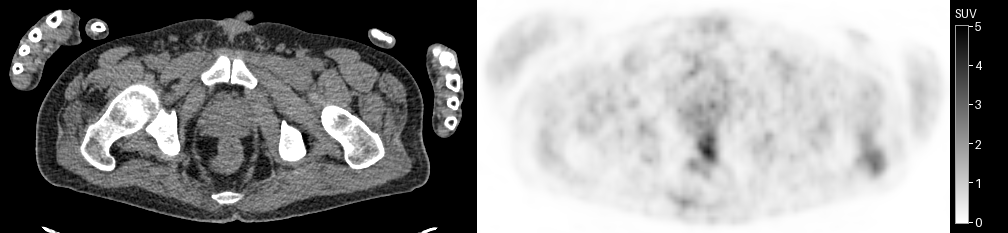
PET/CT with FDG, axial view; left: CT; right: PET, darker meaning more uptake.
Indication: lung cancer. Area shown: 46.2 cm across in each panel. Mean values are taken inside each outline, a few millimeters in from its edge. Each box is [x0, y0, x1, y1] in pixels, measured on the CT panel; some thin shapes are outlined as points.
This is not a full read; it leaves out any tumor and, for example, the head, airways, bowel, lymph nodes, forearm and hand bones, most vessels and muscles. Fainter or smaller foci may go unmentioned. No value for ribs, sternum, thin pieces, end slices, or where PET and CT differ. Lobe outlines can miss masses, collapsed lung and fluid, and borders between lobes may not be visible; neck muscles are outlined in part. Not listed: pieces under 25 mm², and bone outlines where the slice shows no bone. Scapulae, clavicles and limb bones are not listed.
The slice passes through the pelvis.
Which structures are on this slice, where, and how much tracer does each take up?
The left iliac or femoral artery is at [313, 61, 320, 67]. Right iliac or femoral artery at [145, 54, 155, 66]. Right iliac or femoral vein at [156, 54, 166, 63]. Left gluteus maximus [247, 162, 400, 209]: SUVmean about 0.6. Right gluteus maximus, [81, 162, 201, 204], SUVmean about 0.5. Left iliopsoas, [319, 70, 351, 103], SUVmean about 0.7. Right iliopsoas [115, 59, 144, 80]: SUVmean about 0.6. Left hip bone [280, 121, 305, 160] and [231, 57, 256, 89]: SUVmean about 1.1. Right hip bone [147, 112, 178, 155] and [202, 55, 228, 85]: SUVmean about 1.1. The coccyx or lowest sacrum is at [213, 192, 239, 203].